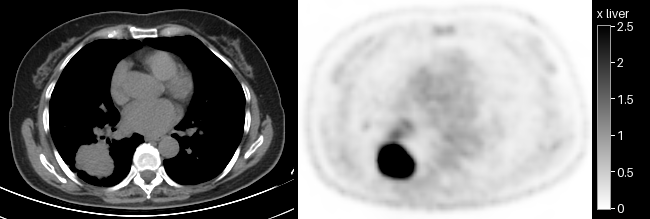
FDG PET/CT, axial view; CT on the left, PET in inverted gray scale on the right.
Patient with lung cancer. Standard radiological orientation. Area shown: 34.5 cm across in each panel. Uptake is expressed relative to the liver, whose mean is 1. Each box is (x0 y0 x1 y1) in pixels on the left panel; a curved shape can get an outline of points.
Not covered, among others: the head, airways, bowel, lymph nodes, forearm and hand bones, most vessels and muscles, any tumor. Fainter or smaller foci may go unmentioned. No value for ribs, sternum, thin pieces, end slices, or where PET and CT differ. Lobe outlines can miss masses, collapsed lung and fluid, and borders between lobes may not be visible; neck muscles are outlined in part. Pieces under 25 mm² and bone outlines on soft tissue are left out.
Thoracic level.
[{"structure": "lower lobe of the left lung", "location": "(164 107 243 183)", "uptake": "about 0.3 x liver"}, {"structure": "lower lobe of the right lung", "location": "(52 123 142 186) and (110 115 118 125)", "uptake": "about 0.3 x liver"}, {"structure": "middle lobe of the right lung", "location": "(50 40 140 135)", "uptake": "about 0.3 x liver"}, {"structure": "upper lobe of the left lung", "location": "(146 36 243 117)", "uptake": "about 0.2 x liver"}, {"structure": "upper lobe of the right lung", "location": "outline 101,40 110,40 104,45 97,47 95,50 75,56 84,46"}, {"structure": "heart muscle", "location": "(162 73 190 99)"}, {"structure": "left atrium", "location": "(124 101 176 134)", "uptake": "about 0.8 x liver"}, {"structure": "right atrium", "location": "(109 63 127 103)", "uptake": "about 0.8 x liver"}, {"structure": "right ventricle", "location": "(138 51 176 82)", "uptake": "about 0.6 x liver"}, {"structure": "aorta", "location": "(128 78 155 99) and (159 137 178 158)", "uptake": "about 0.8 x liver"}, {"structure": "left paraspinal muscles", "location": "(153 186 181 197)"}, {"structure": "right paraspinal muscles", "location": "(119 186 143 198)"}, {"structure": "left scapula", "location": "(245 136 262 157)"}, {"structure": "right scapula", "location": "(40 155 65 182)"}, {"structure": "sternum", "location": "(132 27 157 38)"}, {"structure": "vertebrae (parts of two levels)", "location": "(134 147 156 169) and (134 173 142 182) and (152 175 161 182) and (136 183 158 194)"}, {"structure": "right ribs", "location": "(60 48 79 69) and (46 83 54 98) and (43 109 48 132) and (55 151 79 184) and (110 167 135 189)"}, {"structure": "left ribs", "location": "(213 51 231 67) and (242 84 250 101) and (244 113 249 132) and (217 148 239 179) and (158 166 177 186)"}]
Increased uptake in the right lung field, in or next to the lower lobe of the right lung covers (78 131 117 179) (peak above the display maximum of 2.5 x liver).